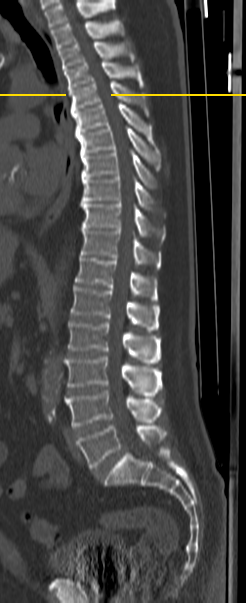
The yellow line on this side view shows where the following axial slice lies.
The slice is at T5.
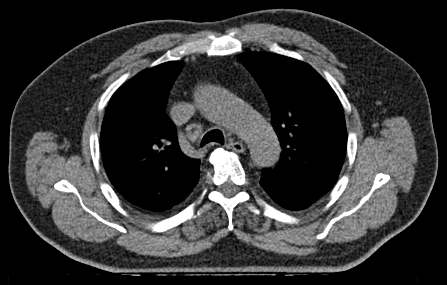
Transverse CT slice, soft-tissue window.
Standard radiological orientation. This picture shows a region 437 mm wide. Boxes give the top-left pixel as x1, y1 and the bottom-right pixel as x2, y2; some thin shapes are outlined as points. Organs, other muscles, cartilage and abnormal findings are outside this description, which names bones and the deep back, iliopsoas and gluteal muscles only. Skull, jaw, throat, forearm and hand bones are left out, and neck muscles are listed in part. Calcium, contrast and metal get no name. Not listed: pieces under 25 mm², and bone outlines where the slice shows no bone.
| Structure | Location |
|---|---|
| T5 vertebra | x1=210 y1=149 x2=245 y2=185 and outline 212,192 218,192 224,198 232,198 241,192 248,195 246,200 241,200 232,207 231,228 229,228 230,221 226,209 209,197 |
| left 2nd rib | x1=270 y1=44 x2=303 y2=60 |
| left 3rd rib | x1=326 y1=73 x2=349 y2=111 |
| left 4th rib | x1=347 y1=135 x2=355 y2=165 |
| left 5th rib | x1=326 y1=178 x2=346 y2=206 |
| left 6th rib | x1=266 y1=206 x2=291 y2=220 |
| right 2nd rib | x1=150 y1=52 x2=174 y2=66 |
| right 3rd rib | x1=98 y1=75 x2=126 y2=109 |
| right 4th rib | x1=90 y1=135 x2=98 y2=171 |
| right 5th rib | x1=102 y1=186 x2=126 y2=214 |
| right 6th rib | x1=155 y1=206 x2=192 y2=229 |
| sternum | x1=208 y1=35 x2=240 y2=55 |
| left scapula | outline 379,173 387,175 388,179 375,188 353,212 334,221 326,234 318,238 317,236 332,219 354,208 360,202 |
| right scapula | outline 61,180 66,180 76,189 88,209 104,220 119,225 125,231 98,219 82,206 79,198 73,192 57,189 55,185 |
| left deep back muscles | x1=235 y1=204 x2=268 y2=231 |
| right deep back muscles | x1=187 y1=204 x2=225 y2=235 |